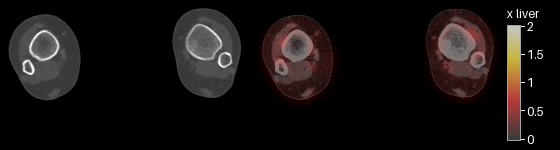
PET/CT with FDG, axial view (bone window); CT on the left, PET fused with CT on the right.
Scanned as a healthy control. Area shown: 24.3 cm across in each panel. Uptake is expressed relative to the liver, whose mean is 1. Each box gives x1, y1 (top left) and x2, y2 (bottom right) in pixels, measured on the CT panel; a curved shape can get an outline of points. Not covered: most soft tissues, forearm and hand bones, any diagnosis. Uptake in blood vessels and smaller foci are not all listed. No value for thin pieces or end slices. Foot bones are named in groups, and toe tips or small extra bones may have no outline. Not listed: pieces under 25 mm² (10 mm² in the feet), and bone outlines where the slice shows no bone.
Lower legs.
[{"structure": "left fibula", "location": "x1=217 y1=51 x2=231 y2=68"}, {"structure": "right fibula", "location": "x1=22 y1=59 x2=34 y2=75"}, {"structure": "left tibia", "location": "x1=185 y1=23 x2=222 y2=61", "uptake": "mean uptake 0.1 times the liver's"}, {"structure": "right tibia", "location": "x1=28 y1=29 x2=59 y2=61", "uptake": "mean uptake 0.1 times the liver's"}]